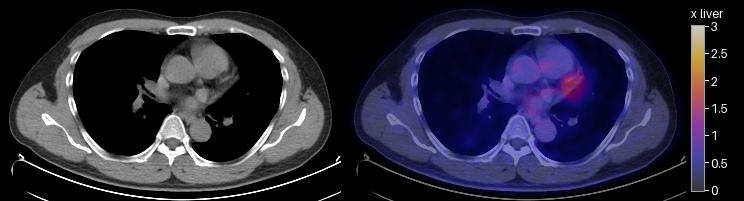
[18F]FDG PET/CT, transverse slice; left: CT; right: fused PET/CT.
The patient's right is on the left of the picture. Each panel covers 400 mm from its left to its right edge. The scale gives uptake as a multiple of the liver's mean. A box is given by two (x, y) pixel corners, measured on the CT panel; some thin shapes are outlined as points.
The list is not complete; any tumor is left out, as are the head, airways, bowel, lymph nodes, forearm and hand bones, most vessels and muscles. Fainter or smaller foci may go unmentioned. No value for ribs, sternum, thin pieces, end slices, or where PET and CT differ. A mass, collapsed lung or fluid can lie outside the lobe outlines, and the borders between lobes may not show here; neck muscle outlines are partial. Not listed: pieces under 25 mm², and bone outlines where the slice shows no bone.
Thoracic level.
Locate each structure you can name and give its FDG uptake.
Anatomy and uptake:
Lower lobe of the left lung: (193, 108)-(269, 161); about 0.3 x liver
Lower lobe of the right lung: (75, 93)-(170, 154); about 0.3 x liver
Middle lobe of the right lung: (91, 64)-(158, 99)
Upper lobe of the left lung: (210, 34)-(282, 120); about 0.2 x liver
Upper lobe of the right lung: (74, 31)-(184, 99); about 0.2 x liver
Aorta: (166, 56)-(195, 81) and (189, 120)-(211, 142); about 0.7 x liver
Right ventricular outflow tract where it becomes the main pulmonary artery: (196, 46)-(226, 77); about 0.7 x liver
Pulmonary artery: (226, 118)-(231, 123)
Left paraspinal muscles: (174, 156)-(201, 177); about 0.4 x liver
Right paraspinal muscles: (142, 154)-(167, 175); about 0.3 x liver
Left scapula: (261, 110)-(305, 149)
Right scapula: outline (43, 114) (48, 115) (60, 125) (75, 143) (88, 148) (90, 151) (74, 145) (60, 126) (56, 124) (46, 124) (42, 117)
Sternum: (167, 26)-(196, 34)
Vertebrae (parts of two levels): (159, 115)-(186, 141) and (160, 144)-(166, 148) and (176, 147)-(183, 150) and (157, 148)-(184, 158); about 0.6 x liver
Right ribs: (100, 29)-(118, 38) and (71, 51)-(79, 63) and (66, 73)-(72, 86) and (69, 98)-(76, 115) and (82, 132)-(114, 160) and outline (156, 138) (159, 138) (159, 142) (145, 160) (128, 161) (129, 157) (137, 155) (151, 146) (156, 141)
Left ribs: (273, 50)-(283, 62) and (282, 69)-(287, 80) and (280, 91)-(285, 108) and (238, 125)-(272, 163) and outline (186, 140) (188, 140) (189, 146) (200, 157) (214, 163) (214, 165) (207, 166) (197, 164) (186, 149)